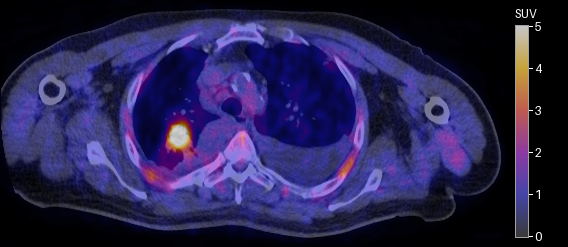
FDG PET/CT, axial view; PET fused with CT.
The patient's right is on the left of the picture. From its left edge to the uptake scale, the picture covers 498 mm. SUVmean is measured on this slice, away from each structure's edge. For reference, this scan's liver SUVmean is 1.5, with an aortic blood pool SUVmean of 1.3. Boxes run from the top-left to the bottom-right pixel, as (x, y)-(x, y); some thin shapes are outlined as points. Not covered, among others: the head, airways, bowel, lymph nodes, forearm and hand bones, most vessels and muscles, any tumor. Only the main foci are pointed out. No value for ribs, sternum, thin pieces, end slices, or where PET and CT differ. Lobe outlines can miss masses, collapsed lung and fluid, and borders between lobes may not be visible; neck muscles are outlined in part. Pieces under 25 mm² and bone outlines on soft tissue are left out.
Thoracic level.
| Structure | Location | Uptake |
|---|---|---|
| left lower lobe | (275, 135)-(341, 146) | - |
| left upper lobe | (248, 44)-(354, 137) | SUVmean about 0.8, below the liver |
| right upper lobe | (134, 49)-(210, 167) | SUVmean about 0.6, well below the liver |
| aorta | (235, 75)-(257, 108) | - |
| left deep back muscles | (243, 181)-(274, 203) | SUVmean about 0.9 |
| right deep back muscles | (200, 180)-(233, 202) | SUVmean about 1.1 |
| left humerus | (425, 97)-(448, 123) | SUVmean about 0.4 |
| right humerus | (39, 74)-(65, 104) | SUVmean about 0.5 |
| left scapula | outline (376, 168) (380, 170) (381, 175) (378, 186) (374, 190) (365, 192) (335, 209) (329, 207) (356, 196) | SUVmean about 1.0 |
| right scapula | outline (92, 140) (98, 142) (121, 179) (130, 187) (144, 192) (145, 197) (137, 196) (123, 185) (108, 166) (90, 161) (87, 144) | SUVmean about 1.0 |
| sternum | (217, 24)-(263, 47) | - |
| vertebrae (parts of two levels) | (224, 132)-(256, 160) and (204, 164)-(237, 186) and outline (249, 164) (270, 181) (271, 188) (266, 188) (262, 183) (252, 179) (250, 175) (245, 179) (240, 179) (241, 173) (248, 168) and (235, 186)-(240, 202) | SUVmean about 1.8 |
| right ribs | (166, 36)-(193, 54) and (127, 75)-(142, 109) and (126, 136)-(140, 168) and outline (221, 153) (224, 158) (222, 164) (211, 171) (200, 184) (192, 182) (182, 186) (171, 185) (212, 163) | - |
| left ribs | (290, 32)-(308, 45) and (337, 60)-(356, 89) and (354, 123)-(362, 149) and outline (256, 158) (264, 167) (303, 189) (345, 175) (339, 185) (322, 196) (303, 197) (260, 172) (255, 164) | - |
There is a focus of increased uptake in the chest, right of the midline, next to the right upper lobe (peak over SUV 5, where the scale ends), at (166, 120)-(193, 155). Focal uptake in the chest, left of the midline, next to a left rib, at (339, 157)-(352, 175): peak SUV 3.5 in this picture. Focal uptake in the chest, right of the midline, at (146, 171)-(156, 180): peak SUV 3.1 in this picture.